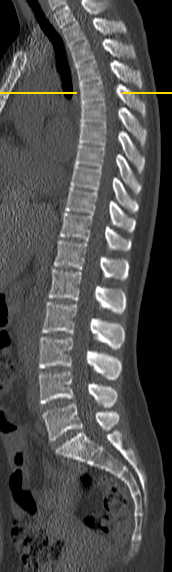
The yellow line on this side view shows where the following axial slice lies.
Level: T5.
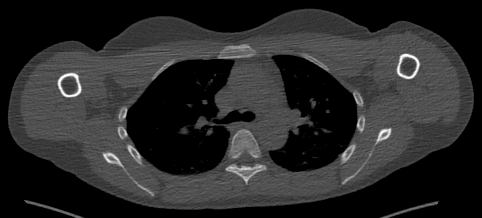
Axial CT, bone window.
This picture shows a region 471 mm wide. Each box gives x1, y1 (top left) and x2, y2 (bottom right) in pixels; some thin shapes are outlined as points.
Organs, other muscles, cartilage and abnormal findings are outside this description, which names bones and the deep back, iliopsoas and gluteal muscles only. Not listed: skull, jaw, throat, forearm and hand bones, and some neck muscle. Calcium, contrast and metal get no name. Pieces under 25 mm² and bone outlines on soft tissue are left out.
| Structure | Location |
|---|---|
| T5 | x1=230 y1=129 x2=259 y2=157 and x1=225 y1=164 x2=266 y2=182 |
| left rib 2 | x1=302 y1=53 x2=327 y2=71 |
| left rib 3 | x1=353 y1=92 x2=363 y2=106 |
| left rib 4 | x1=357 y1=116 x2=364 y2=132 |
| left rib 5 | x1=341 y1=144 x2=355 y2=163 |
| right rib 2 | x1=153 y1=61 x2=173 y2=78 |
| right rib 3 | x1=119 y1=107 x2=126 y2=120 |
| right rib 4 | x1=117 y1=127 x2=127 y2=139 |
| right rib 5 | x1=128 y1=146 x2=141 y2=163 |
| sternum | x1=219 y1=45 x2=256 y2=58 |
| left humerus | x1=396 y1=53 x2=419 y2=79 |
| right humerus | x1=57 y1=72 x2=81 y2=97 |
| left scapula | outline 385,127 391,129 389,136 375,146 360,170 353,177 343,182 363,163 372,149 379,131 |
| right scapula | outline 106,151 115,154 128,173 153,194 139,187 120,166 107,162 103,156 |
| left paraspinal muscles | x1=251 y1=173 x2=283 y2=192 |
| right paraspinal muscles | x1=208 y1=175 x2=243 y2=192 |